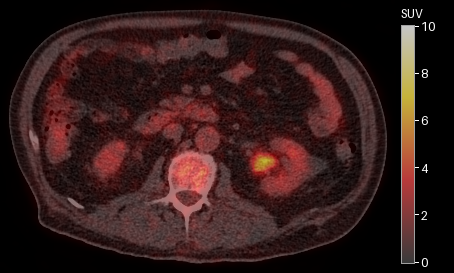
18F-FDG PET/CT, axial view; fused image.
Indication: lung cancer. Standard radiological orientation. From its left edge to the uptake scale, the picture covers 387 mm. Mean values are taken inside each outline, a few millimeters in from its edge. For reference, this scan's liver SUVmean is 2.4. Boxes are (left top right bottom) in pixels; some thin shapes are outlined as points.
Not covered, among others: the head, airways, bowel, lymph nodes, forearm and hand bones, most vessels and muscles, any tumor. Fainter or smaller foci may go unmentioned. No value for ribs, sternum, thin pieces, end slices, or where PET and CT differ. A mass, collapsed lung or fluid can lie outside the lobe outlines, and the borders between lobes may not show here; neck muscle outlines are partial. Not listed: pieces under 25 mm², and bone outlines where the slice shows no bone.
Abdomen.
Outlined structures:
Left kidney: (260 137 310 195); mean SUV 2.5, similar to the liver
Right kidney: (94 140 128 175); mean SUV 2.6, similar to the liver
Pancreas: (160 96 191 109)
Aorta: (194 127 219 150); mean SUV 1.9, below the liver
IVC: (163 123 182 138); mean SUV 1.7, below the liver
Left paraspinal muscles: (192 208 271 247); mean SUV 0.8
Right paraspinal muscles: (92 207 182 244); mean SUV 0.8
Left psoas muscle: (217 167 231 196)
Right psoas muscle: (145 160 162 192); mean SUV 0.8
Vertebra: (154 151 216 230); mean SUV 2.5 outside the foci
Right ribs: (29 131 37 147) and (68 197 82 207)
On PET there is increased uptake at (254 155 274 171), in or next to the left kidney (SUV up to 7.3 here).
A focus of increased uptake lies in the spine, at (197 169 205 178); SUV up to 4.8 here. There is a focus of increased uptake in the spine (SUV up to 4.5 here), at (179 164 190 175).